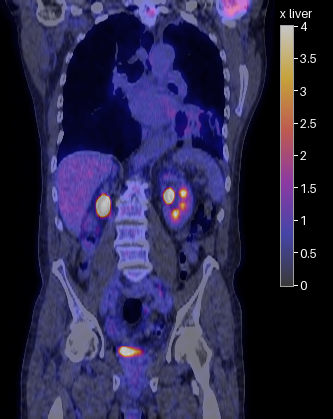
[18F]FDG PET/CT, coronal slice; PET fused with CT.
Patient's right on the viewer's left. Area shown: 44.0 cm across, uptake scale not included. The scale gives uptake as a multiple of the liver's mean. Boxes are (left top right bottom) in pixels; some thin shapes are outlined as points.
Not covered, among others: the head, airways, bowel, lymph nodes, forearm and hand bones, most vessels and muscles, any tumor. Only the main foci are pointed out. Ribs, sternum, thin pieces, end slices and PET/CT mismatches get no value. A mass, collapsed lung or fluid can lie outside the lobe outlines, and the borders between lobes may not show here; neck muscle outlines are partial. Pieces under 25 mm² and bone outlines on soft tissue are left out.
The plane lies in the middle of the trunk.
Right adrenal gland: (112 166 115 174). Urinary bladder at (118 347 129 355). Left kidney, (159 175 192 230), mean uptake 1.6 times the liver's. Right kidney at (83 213 95 230). Liver (56 150 112 237): mean uptake on this slice 1.1 times the whole liver's mean. Right lower lobe, (56 94 140 162), mean uptake 0.3 times the liver's. The right middle lobe is at (64 78 115 99), mean uptake 0.3 times the liver's. Left upper lobe (163 22 224 118): mean uptake 0.2 times the liver's. The right upper lobe is at (66 13 144 83), mean uptake 0.3 times the liver's. The spleen is at (173 150 224 202), mean uptake 0.7 times the liver's. Left atrium, (130 91 161 124), mean uptake 0.8 times the liver's. The aorta is at (150 44 175 83) and (135 138 168 168), mean uptake 0.7 times the liver's. The left iliac artery is at (165 294 171 305) and (151 278 158 280). The left iliac vein is at outline 143,278 150,278 153,281 153,287 161,299 164,300 166,312 160,312 153,293 148,293 147,290 139,290 138,287 135,287 137,281 142,281. Right iliac vein: (99 297 107 315). The right common iliac vein is at (110 272 119 287). The pulmonary artery is at (167 72 187 93) and (116 78 128 87), mean uptake 0.8 times the liver's. Left gluteus medius, (209 269 230 343), mean uptake 0.3 times the liver's. The right gluteus medius is at (37 278 56 337), mean uptake 0.3 times the liver's. Left gluteus minimus (200 288 217 346): mean uptake 0.3 times the liver's. Right gluteus minimus, (56 281 68 334), mean uptake 0.4 times the liver's. Left iliopsoas outline 150,209 153,209 159,224 172,244 175,260 175,290 182,291 194,272 197,269 202,269 202,277 196,290 191,294 190,299 180,306 180,309 177,309 173,302 172,294 159,280 154,268 151,238 148,234: mean uptake 0.2 times the liver's. The right iliopsoas is at outline 108,219 111,219 114,228 114,271 109,287 98,300 95,312 91,315 70,287 69,278 74,281 74,284 81,291 88,290 89,281 91,280 92,260 and (63 366 74 380), mean uptake 0.3 times the liver's. The left ilium and acetabulum are at outline 207,256 212,256 218,268 212,269 202,291 198,316 201,334 199,337 183,337 175,349 172,350 171,359 167,362 166,356 176,324 176,316 182,306 194,296 199,287, mean uptake 0.2 times the liver's. Left inferior pubic (ischiopubic) ramus at (149 375 157 390). The left acetabulum is at (175 353 177 359). Right ilium and acetabulum outline 57,260 62,260 69,287 83,306 83,309 96,319 103,338 103,355 99,355 99,347 90,337 86,337 85,334 74,334 71,327 73,319 67,294 60,278 53,271 53,263 56,263: mean uptake 0.4 times the liver's. Right inferior pubic (ischiopubic) ramus at (113 375 118 390). Left clavicle: (186 3 195 12). Right clavicle: (91 3 101 12). The left femur is at (175 335 219 418), mean uptake 0.1 times the liver's. Right femur, (64 328 97 362) and (48 397 62 418), mean uptake 0.2 times the liver's. Left humerus, (216 0 246 21), mean uptake 1.3 times the liver's away from the focus. Right humerus, (37 0 65 24), mean uptake 0.2 times the liver's. Left scapula: (236 66 247 115) and (222 19 235 27) and (206 0 211 8). Right scapula: (72 6 79 15). The vertebrae (parts of 7 levels) are at (123 0 131 5) and (135 0 164 8) and (140 9 156 24) and (121 181 147 202) and (116 200 145 221) and (115 225 146 243) and (118 247 150 268) and (124 269 147 280), mean uptake 0.9 times the liver's. Right ribs at (95 16 107 24) and (78 34 84 43) and (66 53 71 62) and (60 75 65 83) and (58 97 62 108) and (57 113 62 121) and (58 131 62 143) and (51 156 55 171) and (53 188 55 199) and (55 219 61 227). The left ribs are at (158 6 167 12) and (181 9 196 24) and (209 34 215 43) and (220 50 225 62) and (224 69 229 80) and (224 88 229 99) and (225 106 229 118) and (222 125 226 137) and (223 147 227 158) and (225 178 229 190) and (218 209 223 221).
Increased uptake in or close to the urinary bladder lies at (118 347 142 355); peak over 4 x liver, where the scale ends. On PET there is increased uptake at (163 188 174 202), (171 203 185 218) and (178 188 186 196), in or next to the left kidney (highest among them: peak over 4 x liver, where the scale ends).
A focus of increased uptake lies in the left humerus, at (230 9 232 12); peak uptake 2.0 times the liver's mean. Focal uptake in the left arm or shoulder, at (246 0 248 8): peak uptake 1.7 times the liver's mean.
Further areas of uptake in the abdomen or pelvis: (96 194 110 218); peak over 4 x liver, where the scale ends.